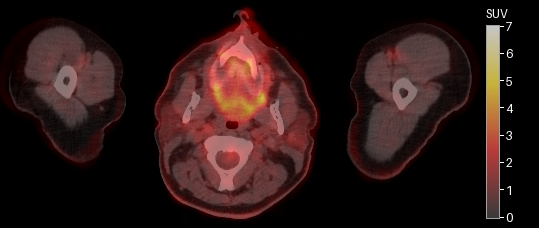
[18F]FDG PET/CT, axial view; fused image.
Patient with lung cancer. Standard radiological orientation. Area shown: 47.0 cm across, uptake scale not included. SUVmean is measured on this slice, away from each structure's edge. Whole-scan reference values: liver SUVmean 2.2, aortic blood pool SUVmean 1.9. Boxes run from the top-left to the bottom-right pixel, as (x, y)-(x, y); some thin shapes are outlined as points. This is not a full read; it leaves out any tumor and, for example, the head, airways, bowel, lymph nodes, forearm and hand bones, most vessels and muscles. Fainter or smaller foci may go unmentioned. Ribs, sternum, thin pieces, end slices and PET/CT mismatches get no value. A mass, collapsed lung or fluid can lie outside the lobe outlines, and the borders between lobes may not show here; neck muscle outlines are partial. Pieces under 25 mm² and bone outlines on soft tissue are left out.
Level of the upper cervical spine.
The left humerus is at (393, 77)-(416, 109), mean SUV 0.5. Right humerus (55, 65)-(76, 97): mean SUV 0.5. The cervical vertebra is at (205, 136)-(251, 189), mean SUV 1.3.
There is a focus of increased uptake at the level of the upper neck, near the midline, in front of the spine (SUV up to 5.1 here), at (213, 83)-(265, 118). There is a focus of increased uptake at the level of the upper neck, over 4 cm in front of the spine (SUV up to 3.8 here), at (229, 58)-(253, 76). There is a focus of increased uptake at the level of the upper neck, over 4 cm in front of the spine, near the midline (SUV up to 3.2 here), at (220, 52)-(225, 56).